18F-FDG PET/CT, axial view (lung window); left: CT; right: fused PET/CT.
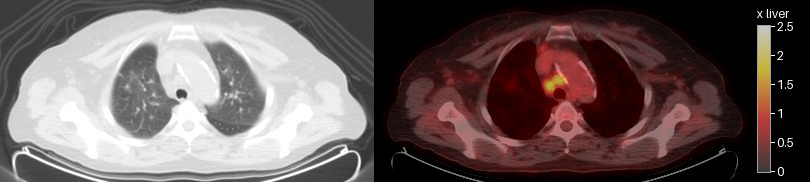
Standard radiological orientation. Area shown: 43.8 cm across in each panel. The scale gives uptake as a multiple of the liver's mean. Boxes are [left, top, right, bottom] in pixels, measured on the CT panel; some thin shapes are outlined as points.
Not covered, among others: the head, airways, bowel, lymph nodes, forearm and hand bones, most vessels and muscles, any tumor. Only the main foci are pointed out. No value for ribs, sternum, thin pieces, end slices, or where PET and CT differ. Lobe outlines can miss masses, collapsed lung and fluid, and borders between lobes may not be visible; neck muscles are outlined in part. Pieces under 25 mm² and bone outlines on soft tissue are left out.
Chest.
Outlined structures:
Left lower lobe: [207, 117, 252, 136]
Left upper lobe: [204, 41, 265, 125]; mean uptake 0.2 times the liver's
Right upper lobe: [111, 42, 177, 139]; mean uptake 0.3 times the liver's
Aorta: [180, 54, 216, 102]; mean uptake 0.7 times the liver's
Left deep back muscles: [193, 136, 216, 153]; mean uptake 0.3 times the liver's
Right deep back muscles: [161, 137, 185, 153]; mean uptake 0.3 times the liver's
Left scapula: outline 298,104 307,105 312,113 308,120 300,121 296,125 295,135 285,155 281,155 280,141 270,135 247,146 250,140 276,131 284,117; mean uptake 0.4 times the liver's
Right scapula: outline 69,102 73,102 87,115 97,129 116,138 127,150 124,151 109,139 100,138 95,142 95,156 87,154 87,145 76,124 61,118 61,109; mean uptake 0.4 times the liver's
Sternum: [169, 25, 196, 39]
Vertebra: [166, 104, 207, 142]
Right ribs: [116, 42, 137, 71] and [104, 108, 113, 125] and [169, 115, 175, 124] and [123, 138, 144, 145]
Left ribs: [220, 33, 251, 65] and [266, 87, 272, 106] and [201, 114, 205, 123] and [248, 118, 268, 136]
Focal uptake in the chest, near the midline, next to the aorta, at [167, 75, 185, 90]: peak uptake 2.0 times the liver's mean.